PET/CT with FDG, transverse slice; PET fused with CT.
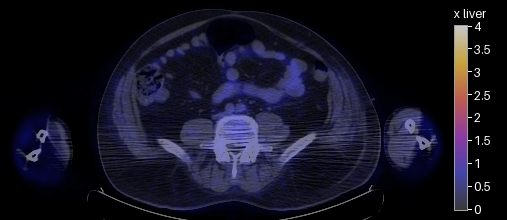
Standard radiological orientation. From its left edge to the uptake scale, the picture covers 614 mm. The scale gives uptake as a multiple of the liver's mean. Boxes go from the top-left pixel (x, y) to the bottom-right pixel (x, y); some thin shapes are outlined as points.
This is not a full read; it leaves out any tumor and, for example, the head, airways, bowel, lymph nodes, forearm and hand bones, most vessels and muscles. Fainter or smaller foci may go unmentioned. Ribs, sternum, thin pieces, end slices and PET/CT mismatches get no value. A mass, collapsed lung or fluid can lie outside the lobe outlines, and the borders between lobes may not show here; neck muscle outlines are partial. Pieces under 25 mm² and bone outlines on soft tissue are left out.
Level of the iliac crests.
Structures:
- Left common iliac artery: (236, 104) to (244, 111)
- Right common iliac artery: (225, 103) to (234, 112)
- Left deep back muscles: (240, 163) to (279, 190); mean uptake 0.3 times the liver's
- Right deep back muscles: (191, 158) to (229, 189); mean uptake 0.3 times the liver's
- Left psoas: (257, 113) to (286, 142); mean uptake 0.3 times the liver's
- Right psoas: (181, 119) to (212, 145); mean uptake 0.3 times the liver's
- Left ilium: outline (310, 134) (314, 134) (313, 139) (285, 161) (282, 154) (286, 149)
- Right ilium: (159, 139) to (184, 157)
- Vertebrae (parts of two levels): (200, 116) to (271, 161) and (222, 153) to (229, 161) and (240, 153) to (249, 161) and (231, 153) to (239, 161) and (232, 166) to (235, 176); mean uptake 0.6 times the liver's